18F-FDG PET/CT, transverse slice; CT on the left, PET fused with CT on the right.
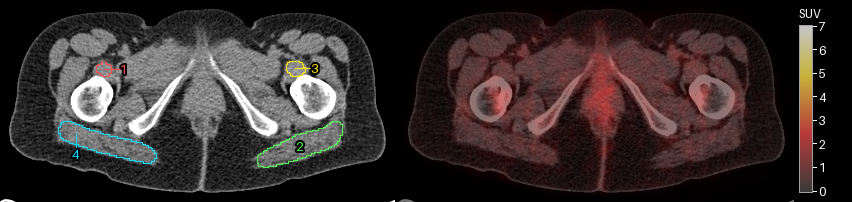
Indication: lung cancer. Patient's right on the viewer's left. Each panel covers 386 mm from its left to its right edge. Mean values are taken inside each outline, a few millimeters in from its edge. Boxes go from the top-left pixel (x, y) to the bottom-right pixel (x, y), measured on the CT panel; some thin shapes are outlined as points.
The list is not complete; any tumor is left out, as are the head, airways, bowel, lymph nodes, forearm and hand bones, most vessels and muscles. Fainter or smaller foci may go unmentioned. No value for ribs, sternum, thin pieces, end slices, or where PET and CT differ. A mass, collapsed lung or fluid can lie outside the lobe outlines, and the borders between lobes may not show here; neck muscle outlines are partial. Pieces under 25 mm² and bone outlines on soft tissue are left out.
Pelvic level.
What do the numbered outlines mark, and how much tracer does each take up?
1: right iliopsoas
2: left gluteus maximus, SUVmean about 0.6
3: left iliopsoas, SUVmean about 0.9
4: right gluteus maximus, SUVmean about 0.7
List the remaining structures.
Left inferior pubic (ischiopubic) ramus and ischium: outline (218, 71) (239, 87) (252, 107) (276, 122) (274, 132) (264, 135) (253, 129) (237, 97); SUVmean about 0.7
Left pubic bone: (210, 56) to (217, 69)
Right inferior pubic (ischiopubic) ramus and ischium: outline (178, 76) (182, 76) (154, 124) (142, 133) (130, 130) (129, 122) (156, 104); SUVmean about 1.1
Left femur: (289, 74) to (336, 119); SUVmean about 0.7
Right femur: (71, 76) to (113, 121); SUVmean about 0.9